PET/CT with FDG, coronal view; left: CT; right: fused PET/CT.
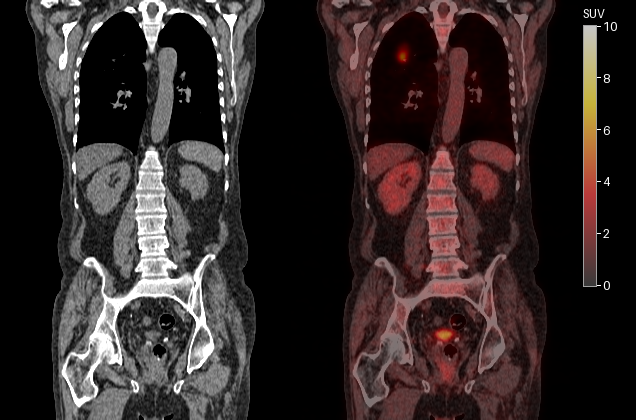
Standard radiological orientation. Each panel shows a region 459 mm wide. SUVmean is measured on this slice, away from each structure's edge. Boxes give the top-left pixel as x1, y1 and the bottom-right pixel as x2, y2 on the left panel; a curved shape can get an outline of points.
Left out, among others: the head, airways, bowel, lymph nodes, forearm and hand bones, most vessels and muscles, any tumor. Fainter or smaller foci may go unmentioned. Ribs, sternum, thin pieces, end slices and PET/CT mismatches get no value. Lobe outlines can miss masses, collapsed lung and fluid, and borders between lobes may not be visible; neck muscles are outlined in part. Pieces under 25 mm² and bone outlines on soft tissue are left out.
The plane lies in the back part of the trunk.
The left kidney is at x1=179 y1=163 x2=207 y2=200, SUVmean about 2.3, above the liver. The right kidney is at x1=86 y1=161 x2=129 y2=215, SUVmean about 2.5, above the liver. Liver x1=77 y1=142 x2=121 y2=179: SUVmean about 1.7. Left lower lobe x1=168 y1=69 x2=224 y2=151 and x1=180 y1=82 x2=185 y2=87: SUVmean about 0.5, well below the liver. Right lower lobe, x1=77 y1=67 x2=145 y2=153, SUVmean about 0.4, well below the liver. The left upper lobe is at x1=158 y1=13 x2=217 y2=76, SUVmean about 0.4, well below the liver. Right upper lobe, x1=79 y1=13 x2=145 y2=89, SUVmean about 0.4, well below the liver. The spleen is at x1=178 y1=141 x2=221 y2=171, SUVmean about 1.8, similar to the liver. Aorta x1=151 y1=49 x2=176 y2=141: SUVmean about 1.5, similar to the liver. Left gluteus maximus, x1=230 y1=304 x2=245 y2=353 and x1=225 y1=390 x2=233 y2=408, SUVmean about 0.8. Left gluteus medius x1=204 y1=264 x2=233 y2=336: SUVmean about 0.8. Right gluteus medius, x1=58 y1=268 x2=93 y2=355, SUVmean about 1.0. The left gluteus minimus is at x1=211 y1=324 x2=217 y2=336. Right gluteus minimus outline 94,298 100,300 100,308 92,333 78,350 72,351 83,333 87,309: SUVmean about 0.9. Left psoas, x1=166 y1=191 x2=186 y2=250, SUVmean about 1.0. Right psoas, x1=115 y1=195 x2=134 y2=265, SUVmean about 1.0. Right iliacus at x1=105 y1=276 x2=114 y2=295. The left hip bone around the acetabulum is at x1=186 y1=253 x2=214 y2=372, SUVmean about 0.9. Left inferior pubic (ischiopubic) ramus and ischium: x1=173 y1=381 x2=182 y2=393. Right ilium and acetabulum, outline 87,257 93,257 104,274 104,293 110,298 115,300 117,298 118,300 114,331 120,347 121,365 115,361 110,363 112,349 104,340 91,338 90,336 94,331 104,302 101,293 101,277 92,267 87,267 82,263, SUVmean about 1.1. Right inferior pubic (ischiopubic) ramus and ischium: x1=131 y1=381 x2=137 y2=393. Sacrum x1=119 y1=274 x2=193 y2=310: SUVmean about 1.6. Left clavicle: x1=207 y1=0 x2=215 y2=1. Right clavicle: x1=63 y1=0 x2=78 y2=5. Right femur, x1=62 y1=337 x2=113 y2=408, SUVmean about 0.4. The left scapula is at outline 224,13 235,13 235,20 232,24 232,29 231,30 231,50 232,51 232,72 233,73 233,80 234,81 234,87 235,88 235,100 234,102 232,102 232,97 233,96 233,90 232,89 232,86 231,85 231,81 232,80 232,54 230,50 230,28 227,22 225,20 224,20 224,17 223,16 and x1=216 y1=2 x2=218 y2=10, SUVmean about 0.8. Right scapula outline 75,21 65,41 65,65 63,68 60,68 59,58 65,46 62,31 63,22 and x1=41 y1=0 x2=57 y2=6: SUVmean about 0.9. Vertebrae (parts of 10 levels), x1=138 y1=0 x2=165 y2=6 and x1=138 y1=7 x2=165 y2=25 and x1=143 y1=26 x2=159 y2=38 and x1=147 y1=39 x2=156 y2=50 and x1=140 y1=152 x2=161 y2=168 and x1=136 y1=171 x2=164 y2=188 and x1=135 y1=193 x2=165 y2=211 and x1=136 y1=214 x2=165 y2=233 and x1=138 y1=236 x2=167 y2=256 and x1=136 y1=257 x2=175 y2=275, SUVmean about 2.2. Right ribs: x1=126 y1=7 x2=134 y2=12 and x1=91 y1=22 x2=101 y2=33 and x1=82 y1=43 x2=87 y2=50 and x1=77 y1=58 x2=80 y2=65 and x1=74 y1=71 x2=78 y2=80 and x1=74 y1=86 x2=78 y2=93 and x1=75 y1=99 x2=78 y2=108 and x1=75 y1=114 x2=78 y2=125 and x1=73 y1=135 x2=76 y2=145 and x1=72 y1=161 x2=75 y2=173 and x1=75 y1=199 x2=76 y2=207. Left ribs: x1=168 y1=7 x2=182 y2=12 and x1=194 y1=15 x2=205 y2=25 and x1=213 y1=37 x2=215 y2=46 and x1=218 y1=54 x2=220 y2=61 and x1=218 y1=69 x2=222 y2=76 and x1=218 y1=82 x2=222 y2=91 and x1=219 y1=97 x2=223 y2=106 and x1=221 y1=114 x2=224 y2=123 and x1=223 y1=131 x2=226 y2=140 and x1=225 y1=154 x2=228 y2=164 and x1=225 y1=182 x2=228 y2=190.
There is a focus of increased uptake in the right lung field (peak SUV 5.7 in this picture), at x1=106 y1=49 x2=115 y2=61.
Further areas of uptake in the abdomen or pelvis: x1=146 y1=330 x2=159 y2=338; peak SUV 5.9 in this picture.